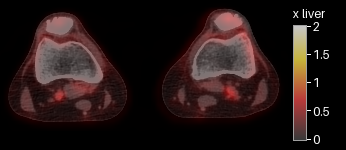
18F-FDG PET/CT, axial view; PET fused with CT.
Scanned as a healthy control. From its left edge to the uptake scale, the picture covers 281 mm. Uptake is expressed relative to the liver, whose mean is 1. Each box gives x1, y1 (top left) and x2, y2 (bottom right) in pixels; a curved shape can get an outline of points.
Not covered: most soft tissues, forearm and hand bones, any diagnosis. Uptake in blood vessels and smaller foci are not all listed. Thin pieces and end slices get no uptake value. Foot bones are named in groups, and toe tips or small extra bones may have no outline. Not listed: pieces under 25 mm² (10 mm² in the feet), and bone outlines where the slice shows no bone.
At or near the knees.
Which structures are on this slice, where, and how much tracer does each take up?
| Structure | Location | Uptake |
|---|---|---|
| left femur | x1=192 y1=32 x2=255 y2=79 | mean uptake 0.1 times the liver's |
| right femur | x1=35 y1=38 x2=102 y2=83 | mean uptake 0.1 times the liver's |
| left patella | x1=215 y1=13 x2=242 y2=30 | mean uptake 0.3 times the liver's |
| right patella | x1=45 y1=17 x2=72 y2=34 | mean uptake 0.2 times the liver's |